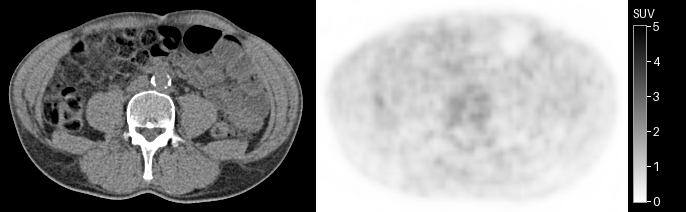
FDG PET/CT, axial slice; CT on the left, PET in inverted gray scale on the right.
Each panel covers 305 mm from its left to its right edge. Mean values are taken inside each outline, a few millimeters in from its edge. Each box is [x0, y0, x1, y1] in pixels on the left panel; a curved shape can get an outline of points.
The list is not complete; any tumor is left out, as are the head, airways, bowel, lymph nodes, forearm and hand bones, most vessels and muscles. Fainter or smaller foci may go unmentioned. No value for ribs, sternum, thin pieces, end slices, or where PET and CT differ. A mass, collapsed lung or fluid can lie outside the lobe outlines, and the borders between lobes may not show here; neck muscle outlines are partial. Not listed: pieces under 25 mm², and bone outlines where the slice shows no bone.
Abdomen.
Aorta, [152, 71, 169, 87], mean SUV 1.0. IVC at [129, 76, 148, 89]. Left paraspinal muscles, [155, 147, 216, 191], mean SUV 0.7. The right paraspinal muscles are at [81, 145, 142, 189], mean SUV 0.7. Left psoas muscle, [180, 95, 214, 135], mean SUV 0.7. Right psoas muscle [87, 90, 123, 132]: mean SUV 0.8. The vertebra is at [124, 91, 180, 178], mean SUV 1.6.